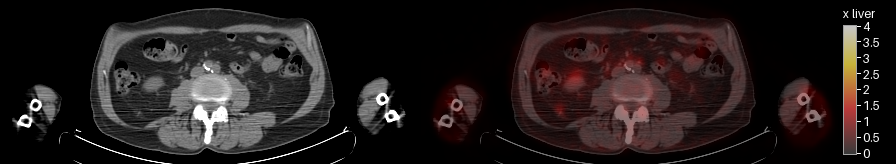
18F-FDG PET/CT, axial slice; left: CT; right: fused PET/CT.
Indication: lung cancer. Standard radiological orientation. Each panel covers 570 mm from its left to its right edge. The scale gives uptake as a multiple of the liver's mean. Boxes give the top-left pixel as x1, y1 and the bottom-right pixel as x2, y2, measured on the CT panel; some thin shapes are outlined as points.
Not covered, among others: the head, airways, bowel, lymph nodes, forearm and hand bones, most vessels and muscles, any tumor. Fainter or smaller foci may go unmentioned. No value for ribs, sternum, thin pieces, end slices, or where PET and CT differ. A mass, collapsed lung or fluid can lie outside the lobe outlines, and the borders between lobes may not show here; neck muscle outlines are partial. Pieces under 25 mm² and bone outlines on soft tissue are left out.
Abdominal level.
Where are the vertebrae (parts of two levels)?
At x1=216 y1=98 x2=224 y2=100 and x1=192 y1=105 x2=201 y2=118 and x1=218 y1=106 x2=227 y2=121 and outline 200,110 206,113 208,120 216,111 218,111 222,119 215,120 211,124 210,140 207,143 204,141 206,125 197,117.
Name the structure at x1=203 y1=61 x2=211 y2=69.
Right common iliac artery.
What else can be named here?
Left psoas: x1=230 y1=77 x2=248 y2=108; mean uptake 0.2 times the liver's
Right kidney: x1=144 y1=77 x2=162 y2=91
Right deep back muscles: x1=159 y1=119 x2=202 y2=147; mean uptake 0.2 times the liver's
Left deep back muscles: x1=215 y1=118 x2=260 y2=147; mean uptake 0.3 times the liver's
Right psoas: x1=171 y1=80 x2=190 y2=108; mean uptake 0.3 times the liver's
Inferior vena cava: x1=191 y1=66 x2=203 y2=76
Left common iliac artery: x1=212 y1=65 x2=219 y2=72